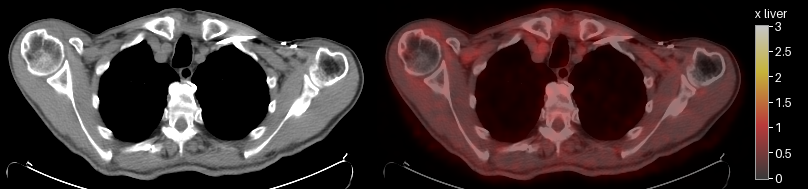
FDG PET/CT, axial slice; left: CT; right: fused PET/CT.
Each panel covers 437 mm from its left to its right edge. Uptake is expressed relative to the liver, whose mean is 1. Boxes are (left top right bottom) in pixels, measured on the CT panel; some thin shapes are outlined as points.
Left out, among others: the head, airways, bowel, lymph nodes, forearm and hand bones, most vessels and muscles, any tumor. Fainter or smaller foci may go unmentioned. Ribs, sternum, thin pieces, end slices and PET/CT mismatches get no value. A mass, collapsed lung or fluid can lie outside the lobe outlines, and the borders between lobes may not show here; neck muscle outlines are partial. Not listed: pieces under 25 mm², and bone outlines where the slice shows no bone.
Chest.
[{"structure": "lower lobe of the left lung", "location": "(207 124 250 138)"}, {"structure": "upper lobe of the left lung", "location": "(192 46 268 128)", "uptake": "about 0.2 x liver"}, {"structure": "upper lobe of the right lung", "location": "(100 42 178 140)", "uptake": "about 0.2 x liver"}, {"structure": "left paraspinal muscles", "location": "(184 137 207 155)", "uptake": "about 0.5 x liver"}, {"structure": "right paraspinal muscles", "location": "(155 138 176 158)", "uptake": "about 0.4 x liver"}, {"structure": "left clavicle", "location": "(202 20 229 38)", "uptake": "about 0.6 x liver"}, {"structure": "right clavicle", "location": "(143 18 174 38)", "uptake": "about 0.4 x liver"}, {"structure": "left humerus", "location": "(309 47 348 88)", "uptake": "about 0.1 x liver"}, {"structure": "right humerus", "location": "(21 30 64 75)", "uptake": "about 0.2 x liver"}, {"structure": "left scapula", "location": "outline 305,75 318,88 318,92 300,114 288,117 255,154 246,156 245,152 260,145 287,115 302,92"}, {"structure": "right scapula", "location": "outline 65,59 72,73 72,94 77,113 93,141 102,149 111,150 108,159 99,153 89,139 70,99 47,80 and (70 38 82 53)", "uptake": "about 0.3 x liver"}, {"structure": "vertebrae (parts of three levels)", "location": "(169 85 196 110) and (164 112 198 148) and (152 145 159 151)", "uptake": "about 0.5 x liver"}, {"structure": "right ribs", "location": "(122 32 145 49) and (97 63 108 74) and (93 96 98 108) and (163 110 167 119) and (99 127 111 138) and (132 143 150 150)"}, {"structure": "left ribs", "location": "(234 42 256 59) and (267 77 275 88) and (268 101 274 112) and (195 109 203 125) and (250 127 264 139)"}]